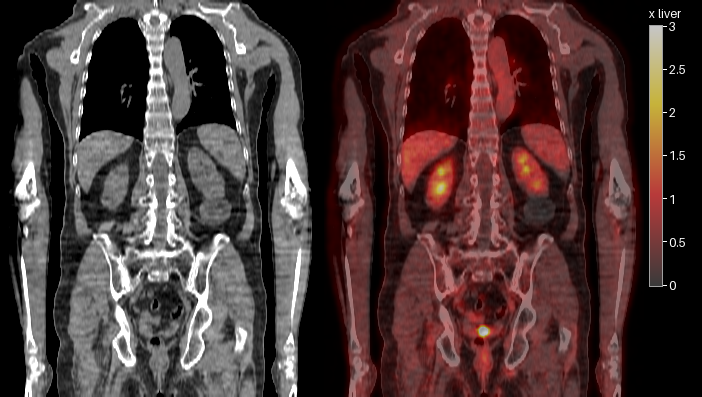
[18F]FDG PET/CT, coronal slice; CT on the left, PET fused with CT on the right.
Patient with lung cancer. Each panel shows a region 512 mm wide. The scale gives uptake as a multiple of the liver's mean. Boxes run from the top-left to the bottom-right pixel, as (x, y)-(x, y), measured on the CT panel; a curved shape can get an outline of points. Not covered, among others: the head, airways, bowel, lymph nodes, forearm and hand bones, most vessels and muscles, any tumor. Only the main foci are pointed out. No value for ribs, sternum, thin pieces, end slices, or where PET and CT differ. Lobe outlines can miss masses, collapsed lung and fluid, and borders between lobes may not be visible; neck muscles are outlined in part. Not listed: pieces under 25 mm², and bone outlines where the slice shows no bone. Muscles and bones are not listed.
The plane lies in the back part of the trunk.
The left kidney is at (187, 150)-(224, 208), about 1.1 x liver. The right kidney is at (102, 163)-(128, 208), about 1.6 x liver. Liver (78, 131)-(132, 193): here 1.0 times the whole liver's mean. Lower lobe of the left lung, (176, 56)-(235, 133), about 0.4 x liver. Lower lobe of the right lung (79, 47)-(148, 140): about 0.4 x liver. Middle lobe of the right lung: (86, 84)-(96, 93). The upper lobe of the left lung is at (170, 16)-(225, 74), about 0.3 x liver. Upper lobe of the right lung, (88, 19)-(144, 83), about 0.3 x liver. Spleen, (196, 125)-(245, 180), about 0.8 x liver. Aorta, (163, 38)-(190, 121), about 0.8 x liver.
Increased uptake in or close to the right kidney lies at (112, 184)-(121, 193) and (115, 169)-(118, 174); brightest of these: up to 2.8 x liver.
Further areas of uptake in the abdomen or pelvis: (154, 325)-(164, 337); peak above the display maximum of 3 x liver.